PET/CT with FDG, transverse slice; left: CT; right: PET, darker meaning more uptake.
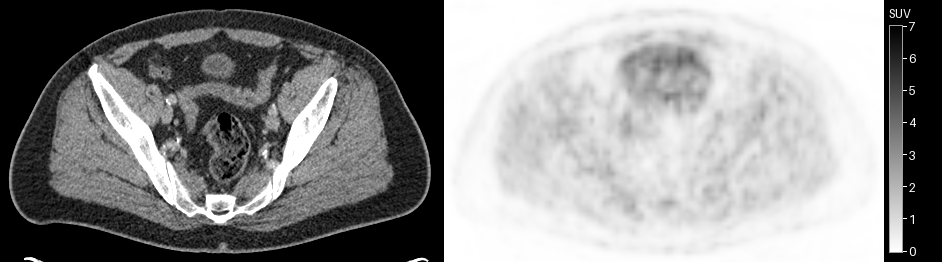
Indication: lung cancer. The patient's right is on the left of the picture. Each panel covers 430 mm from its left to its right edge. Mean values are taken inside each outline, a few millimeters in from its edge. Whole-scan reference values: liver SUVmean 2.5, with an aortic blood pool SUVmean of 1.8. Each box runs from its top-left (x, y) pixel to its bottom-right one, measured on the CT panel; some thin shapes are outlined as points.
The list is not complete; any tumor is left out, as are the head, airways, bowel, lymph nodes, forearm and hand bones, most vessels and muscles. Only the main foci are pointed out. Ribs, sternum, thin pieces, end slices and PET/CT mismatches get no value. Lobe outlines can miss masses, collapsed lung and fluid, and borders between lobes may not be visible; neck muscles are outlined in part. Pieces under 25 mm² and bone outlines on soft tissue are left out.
Pelvis.
[{"structure": "bladder", "location": "(204, 56) to (231, 74)", "uptake": "SUV up to 4.1 here"}, {"structure": "left external iliac artery", "location": "(269, 103) to (276, 111)"}, {"structure": "right external iliac artery", "location": "(166, 94) to (176, 104)"}, {"structure": "left external iliac vein", "location": "(265, 111) to (279, 128)"}, {"structure": "right external iliac vein", "location": "(162, 106) to (173, 122)"}, {"structure": "left gluteus maximus", "location": "outline (379, 152) (387, 163) (388, 179) (376, 192) (322, 208) (276, 227) (260, 224) (260, 216) (265, 211) (303, 186) (358, 165)", "uptake": "mean SUV 1.1"}, {"structure": "right gluteus maximus", "location": "outline (55, 156) (164, 200) (178, 213) (181, 222) (179, 225) (162, 224) (113, 205) (63, 192) (55, 185) (52, 176)", "uptake": "mean SUV 0.9"}, {"structure": "left gluteus medius", "location": "(300, 80) to (379, 178)", "uptake": "mean SUV 1.1"}, {"structure": "right gluteus medius", "location": "(55, 92) to (142, 179)", "uptake": "mean SUV 1.2"}, {"structure": "left gluteus minimus", "location": "outline (348, 79) (355, 82) (355, 88) (344, 119) (327, 144) (317, 147) (317, 140) (336, 105) (340, 85)", "uptake": "mean SUV 1.2"}, {"structure": "right gluteus minimus", "location": "outline (83, 80) (90, 85) (97, 104) (125, 140) (128, 150) (109, 141) (89, 115) (77, 90) (78, 83)", "uptake": "mean SUV 1.3"}, {"structure": "left iliopsoas muscle", "location": "(277, 57) to (333, 116)", "uptake": "mean SUV 1.0"}, {"structure": "right iliopsoas muscle", "location": "(100, 65) to (162, 121)", "uptake": "mean SUV 1.1"}, {"structure": "left iliac bone", "location": "outline (330, 78) (337, 81) (337, 92) (328, 118) (305, 157) (286, 174) (282, 192) (273, 198) (273, 176) (283, 163) (293, 122)", "uptake": "mean SUV 1.5"}, {"structure": "right iliac bone", "location": "outline (92, 65) (96, 65) (106, 83) (148, 127) (154, 147) (165, 164) (171, 185) (169, 198) (158, 192) (130, 145) (104, 114) (89, 75)", "uptake": "mean SUV 1.4"}, {"structure": "sacrum", "location": "outline (167, 164) (189, 200) (200, 208) (206, 204) (207, 196) (231, 196) (236, 207) (243, 207) (269, 185) (271, 198) (255, 212) (235, 213) (222, 223) (216, 223) (200, 212) (189, 216) (173, 204)", "uptake": "mean SUV 1.5"}]
Increased uptake in or close to the bladder lies at (234, 56) to (237, 64); SUV up to 4.4 here.
There is also increased uptake at (244, 55) to (248, 61) (SUV up to 4.4 here).